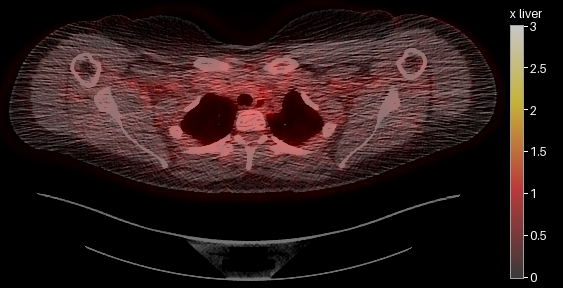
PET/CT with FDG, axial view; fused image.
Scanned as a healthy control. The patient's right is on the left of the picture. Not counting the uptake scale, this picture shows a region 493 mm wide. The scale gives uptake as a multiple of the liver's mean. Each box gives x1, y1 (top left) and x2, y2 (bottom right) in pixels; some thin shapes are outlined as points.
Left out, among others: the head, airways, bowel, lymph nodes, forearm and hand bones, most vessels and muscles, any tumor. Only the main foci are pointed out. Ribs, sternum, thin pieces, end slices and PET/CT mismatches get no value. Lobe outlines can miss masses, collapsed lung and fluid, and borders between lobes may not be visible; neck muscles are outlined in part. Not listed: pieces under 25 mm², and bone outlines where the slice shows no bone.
Level of the thoracic inlet.
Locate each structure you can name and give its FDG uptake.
Left upper lobe x1=268 y1=93 x2=320 y2=144: mean uptake 0.3 times the liver's. Right upper lobe, x1=183 y1=94 x2=236 y2=142, mean uptake 0.3 times the liver's. Left deep back muscles x1=254 y1=146 x2=281 y2=170: mean uptake 0.3 times the liver's. The right deep back muscles are at x1=219 y1=148 x2=246 y2=170, mean uptake 0.4 times the liver's. Left clavicle x1=265 y1=58 x2=297 y2=74: mean uptake 0.6 times the liver's. The right clavicle is at x1=194 y1=58 x2=233 y2=72. Left humerus, x1=396 y1=48 x2=426 y2=80, mean uptake 0.3 times the liver's. Right humerus x1=70 y1=53 x2=101 y2=88: mean uptake 0.3 times the liver's. Left scapula, outline 390,86 394,86 399,94 399,105 380,122 371,137 352,152 373,133 376,114 and x1=340 y1=154 x2=350 y2=166, mean uptake 0.3 times the liver's. Right scapula, outline 106,87 110,89 117,104 128,136 95,103 96,93 and x1=155 y1=156 x2=166 y2=165, mean uptake 0.3 times the liver's. Vertebrae (parts of two levels) x1=236 y1=109 x2=264 y2=130 and x1=234 y1=135 x2=243 y2=142 and x1=257 y1=135 x2=266 y2=141 and x1=222 y1=145 x2=232 y2=154 and x1=270 y1=146 x2=278 y2=153 and x1=245 y1=148 x2=255 y2=168: mean uptake 0.8 times the liver's. The right ribs are at x1=185 y1=98 x2=198 y2=110 and x1=170 y1=126 x2=181 y2=138 and x1=187 y1=135 x2=230 y2=153. Left ribs: x1=302 y1=92 x2=318 y2=108 and x1=324 y1=123 x2=335 y2=136 and x1=270 y1=136 x2=307 y2=154.